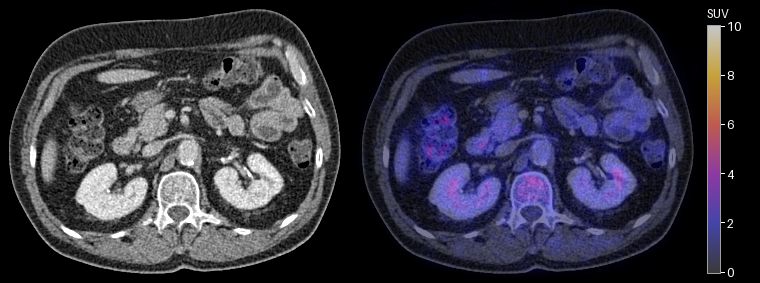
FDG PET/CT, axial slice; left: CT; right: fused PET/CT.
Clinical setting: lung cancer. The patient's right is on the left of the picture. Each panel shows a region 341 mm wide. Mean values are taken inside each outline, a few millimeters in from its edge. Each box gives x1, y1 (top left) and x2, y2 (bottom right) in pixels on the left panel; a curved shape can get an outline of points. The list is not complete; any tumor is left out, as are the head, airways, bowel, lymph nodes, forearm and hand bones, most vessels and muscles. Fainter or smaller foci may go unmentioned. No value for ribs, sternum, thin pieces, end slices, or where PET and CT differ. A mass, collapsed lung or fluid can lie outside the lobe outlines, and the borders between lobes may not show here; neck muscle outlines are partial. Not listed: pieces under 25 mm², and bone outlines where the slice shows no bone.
Abdominal level.
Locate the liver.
At x1=97 y1=69 x2=153 y2=82 and x1=42 y1=139 x2=55 y2=181.
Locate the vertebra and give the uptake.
At x1=144 y1=171 x2=219 y2=232; SUVmean 2.6.
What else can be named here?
Inferior vena cava: x1=142 y1=142 x2=163 y2=156
Right ribs: x1=30 y1=145 x2=35 y2=164 and x1=62 y1=226 x2=79 y2=236 and x1=111 y1=231 x2=124 y2=236
Left kidney: x1=214 y1=153 x2=283 y2=209; SUVmean 2.1
Aorta: x1=177 y1=140 x2=199 y2=164; SUVmean 1.7
Left ribs: x1=304 y1=99 x2=313 y2=115 and x1=316 y1=148 x2=321 y2=165 and x1=282 y1=214 x2=296 y2=225 and x1=236 y1=228 x2=250 y2=234
Right deep back muscles: x1=99 y1=230 x2=175 y2=259; SUVmean 0.6
Stomach: x1=133 y1=91 x2=161 y2=108
Pancreas: x1=131 y1=103 x2=167 y2=141; SUVmean 1.9
Right kidney: x1=76 y1=163 x2=147 y2=219; SUVmean 2.2
Gallbladder: x1=71 y1=106 x2=76 y2=112
Left deep back muscles: x1=185 y1=225 x2=264 y2=258; SUVmean 0.9